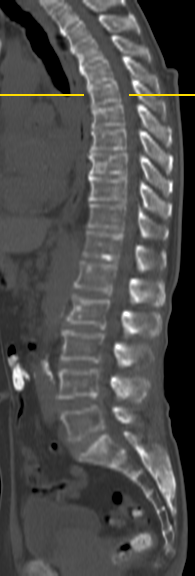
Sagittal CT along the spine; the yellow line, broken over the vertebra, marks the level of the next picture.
The line crosses the T6 vertebral body.
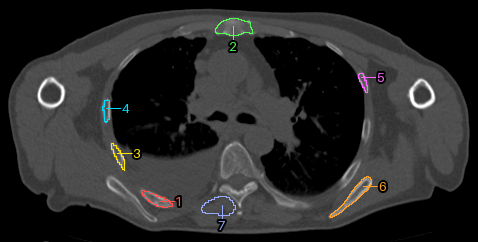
Axial CT, bone window.
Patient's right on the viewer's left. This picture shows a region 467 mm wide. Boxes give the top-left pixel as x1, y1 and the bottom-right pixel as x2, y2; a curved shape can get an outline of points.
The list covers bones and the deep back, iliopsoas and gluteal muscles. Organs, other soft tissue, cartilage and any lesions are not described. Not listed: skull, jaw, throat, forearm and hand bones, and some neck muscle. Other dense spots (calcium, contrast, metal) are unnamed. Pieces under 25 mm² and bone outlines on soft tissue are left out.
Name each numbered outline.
1: right 6th rib
2: sternum
3: right 5th rib
4: right 4th rib
5: left 4th rib
6: left scapula
7: right deep back muscles
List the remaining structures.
T6 vertebra: x1=220 y1=142 x2=256 y2=178 and x1=219 y1=185 x2=256 y2=206
Part of T7: x1=245 y1=182 x2=254 y2=187
Left 2nd rib: x1=287 y1=31 x2=295 y2=36
Left 3rd rib: x1=327 y1=42 x2=343 y2=55
Left 5th rib: x1=362 y1=119 x2=369 y2=142
Left 6th rib: x1=339 y1=160 x2=360 y2=189
Left 7th rib: outline 258,172 262,174 263,180 272,189 289,199 307,203 309,206 290,207 279,204 258,180
Right 3rd rib: x1=117 y1=50 x2=138 y2=69
Left humerus: x1=407 y1=78 x2=435 y2=109
Right humerus: x1=37 y1=76 x2=65 y2=109
Right scapula: outline 108,175 116,176 155,221 148,220 130,201 113,192 106,183
Left deep back muscles: x1=245 y1=194 x2=278 y2=215